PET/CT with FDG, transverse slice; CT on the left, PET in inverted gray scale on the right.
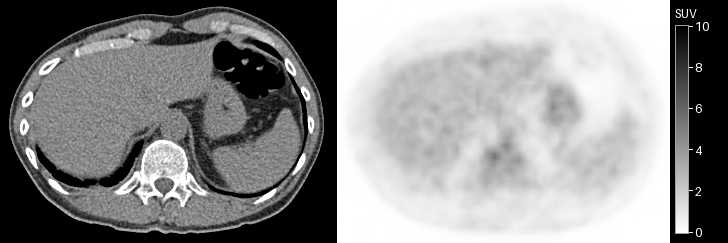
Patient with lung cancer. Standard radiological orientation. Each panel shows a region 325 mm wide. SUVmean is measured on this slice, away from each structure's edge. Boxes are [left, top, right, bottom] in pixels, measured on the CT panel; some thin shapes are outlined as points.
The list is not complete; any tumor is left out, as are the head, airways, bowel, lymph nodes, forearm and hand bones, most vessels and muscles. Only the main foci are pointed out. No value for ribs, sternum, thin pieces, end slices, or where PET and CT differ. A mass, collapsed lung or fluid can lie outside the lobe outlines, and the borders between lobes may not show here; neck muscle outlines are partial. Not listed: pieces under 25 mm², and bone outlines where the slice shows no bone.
Lower chest and upper abdomen.
| Structure | Location | Uptake |
|---|---|---|
| left adrenal gland | [202, 141, 207, 147] | - |
| liver | [32, 37, 217, 176] | SUVmean about 2.5 |
| left lower lobe | [260, 44, 274, 53] and [302, 97, 305, 123] | - |
| right lower lobe | [114, 144, 141, 179] and [52, 171, 85, 186] and [38, 154, 53, 170] and [101, 179, 117, 186] | - |
| spleen | [214, 108, 299, 192] | SUVmean about 2.1 |
| stomach | [205, 77, 245, 135] | SUVmean about 3.1 |
| aorta | [160, 114, 187, 140] | SUVmean about 2.3 |
| inferior vena cava | [132, 114, 148, 130] | - |
| left deep back muscles | [166, 199, 241, 223] | SUVmean about 0.8 |
| right deep back muscles | [88, 196, 157, 220] | SUVmean about 0.9 |
| vertebra | [135, 141, 191, 206] | SUVmean about 3.0 outside the focus |
| right ribs | [40, 59, 59, 73] and [23, 91, 31, 106] and [20, 119, 27, 133] and [26, 148, 36, 167] and [115, 172, 139, 193] and [49, 179, 67, 193] | - |
| left ribs | [285, 59, 294, 73] and [286, 68, 293, 73] and [302, 87, 308, 100] and [308, 117, 313, 132] and [294, 153, 304, 173] and [186, 174, 207, 195] and [255, 188, 276, 203] | - |
There is a focus of increased uptake in the spine (peak SUV 5.5 in this picture), at [151, 151, 163, 164].